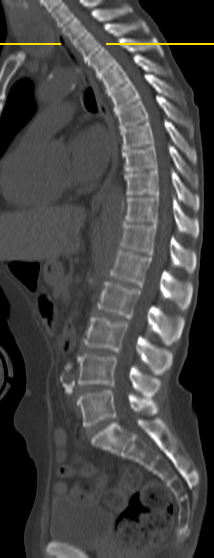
Sagittal CT along the spine; the yellow line, broken over the vertebra, marks the level of the next picture.
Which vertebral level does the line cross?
The line runs through the body of T3.
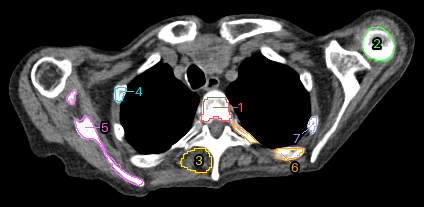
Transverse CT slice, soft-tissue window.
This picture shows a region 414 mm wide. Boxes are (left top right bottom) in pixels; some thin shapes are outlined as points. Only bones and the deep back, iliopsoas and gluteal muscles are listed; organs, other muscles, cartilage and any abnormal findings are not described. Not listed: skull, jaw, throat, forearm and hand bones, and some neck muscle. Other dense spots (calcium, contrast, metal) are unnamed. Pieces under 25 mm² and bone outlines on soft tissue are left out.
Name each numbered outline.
1: T3 vertebra
2: left humerus
3: right deep back muscles
4: right 2nd rib
5: right scapula
6: left 4th rib
7: left 3rd rib
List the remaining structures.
Part of T2: (204 91 223 98)
Part of T4: outline 204,125 214,139 219,139 224,128 228,127 248,144 246,147 229,144 223,148 217,159 217,178 212,177 213,153 202,144 186,149 187,142 197,136
Left 1st rib: (261 47 285 63)
Left 2nd rib: (300 73 311 90)
Right 1st rib: (138 54 159 73)
Right 3rd rib: (115 125 123 140)
Right 4th rib: (132 153 165 166) and (170 123 198 149)
Left clavicle: (222 19 282 42)
Right clavicle: (157 21 194 42)
Right humerus: (31 56 71 97)
Left scapula: outline 333,41 346,51 361,54 369,67 354,73 360,88 346,105 333,138 329,138 312,159 313,149 335,124 344,100 343,90 337,87 340,82 326,60 326,50
Left deep back muscles: (221 147 251 169)